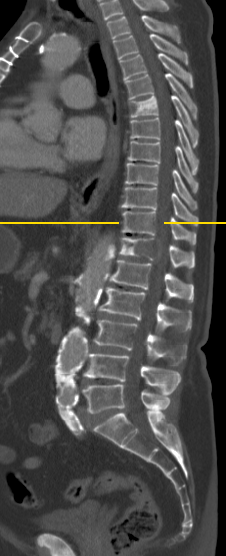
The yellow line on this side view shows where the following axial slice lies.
The line runs through the body of T11.
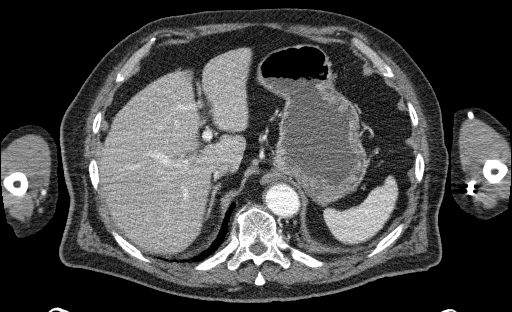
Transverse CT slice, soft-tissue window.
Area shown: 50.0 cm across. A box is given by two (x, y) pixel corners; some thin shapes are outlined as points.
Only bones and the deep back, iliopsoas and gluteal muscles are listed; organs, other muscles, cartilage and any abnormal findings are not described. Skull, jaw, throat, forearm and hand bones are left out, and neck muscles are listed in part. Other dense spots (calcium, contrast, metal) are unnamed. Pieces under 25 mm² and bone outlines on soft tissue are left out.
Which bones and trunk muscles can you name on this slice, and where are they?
[{"structure": "part of T10", "location": "(255, 274)-(263, 284)"}, {"structure": "T11 vertebra", "location": "(228, 208)-(290, 268)"}, {"structure": "left 7th rib", "location": "(385, 68)-(393, 76)"}, {"structure": "left 8th rib", "location": "(409, 103)-(417, 124)"}, {"structure": "left 9th rib", "location": "(415, 154)-(424, 179)"}, {"structure": "left 10th rib", "location": "(369, 226)-(400, 256)"}, {"structure": "left 11th rib", "location": "(291, 249)-(322, 266) and (279, 239)-(288, 248)"}, {"structure": "right 8th rib", "location": "(94, 114)-(100, 131)"}, {"structure": "right 9th rib", "location": "(89, 160)-(97, 187)"}, {"structure": "right 10th rib", "location": "(115, 234)-(148, 261)"}, {"structure": "right 11th rib", "location": "outline (233, 236) (237, 242) (236, 247) (222, 261) (208, 268) (195, 268) (224, 250) (230, 244)"}, {"structure": "left humerus", "location": "(483, 159)-(506, 182)"}, {"structure": "right humerus", "location": "(4, 172)-(27, 195)"}, {"structure": "left deep back muscles", "location": "(264, 263)-(322, 284)"}, {"structure": "right deep back muscles", "location": "(195, 265)-(254, 284)"}]